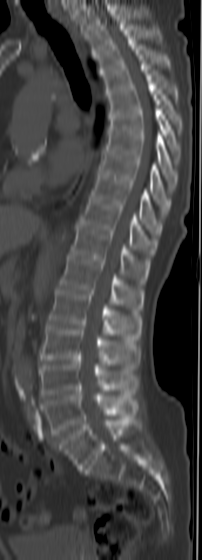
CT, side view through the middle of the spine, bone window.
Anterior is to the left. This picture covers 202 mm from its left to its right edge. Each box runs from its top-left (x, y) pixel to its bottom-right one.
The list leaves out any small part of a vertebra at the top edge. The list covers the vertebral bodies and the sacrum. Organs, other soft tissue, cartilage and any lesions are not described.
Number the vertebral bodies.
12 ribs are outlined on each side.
Levels are numbered from the top of the neck down, with 7 cervical, then 12 thoracic (whether or not they carry ribs), then lumbar. Counted this way, this spine has four lumbar vertebrae, the last being L4. Other ways of numbering can give other names.
The vertebral bodies shown are:
C7: (66, 0) to (85, 15) (only partly shown)
T1: (79, 13) to (98, 31)
T2: (89, 29) to (109, 50)
T3: (100, 50) to (121, 69)
T4: (105, 70) to (131, 90)
T5: (109, 90) to (139, 114)
T6: (110, 115) to (142, 134)
T7: (108, 134) to (142, 155)
T8: (100, 153) to (138, 179)
T9: (92, 175) to (132, 204)
T10: (81, 204) to (121, 229)
T11: (73, 230) to (109, 259)
T12: (62, 260) to (100, 289)
L1: (50, 293) to (89, 324)
L2: (40, 329) to (82, 359)
L3: (40, 365) to (80, 394)
L4: (45, 395) to (84, 431)
Sacrum and coccyx: (60, 420) to (168, 534)